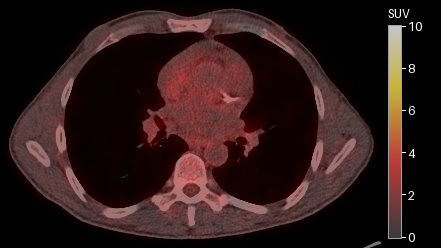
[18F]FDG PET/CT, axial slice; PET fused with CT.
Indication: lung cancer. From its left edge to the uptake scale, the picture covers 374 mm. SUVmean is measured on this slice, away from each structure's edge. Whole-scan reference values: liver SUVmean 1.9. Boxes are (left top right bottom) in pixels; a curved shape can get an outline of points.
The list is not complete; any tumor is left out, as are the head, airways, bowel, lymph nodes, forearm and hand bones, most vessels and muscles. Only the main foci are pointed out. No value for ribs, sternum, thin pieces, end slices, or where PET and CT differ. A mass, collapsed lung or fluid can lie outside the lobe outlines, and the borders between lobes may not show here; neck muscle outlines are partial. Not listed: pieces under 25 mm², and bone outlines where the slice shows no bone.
Thoracic level.
On this slice:
- Left lower lobe: (213 139 313 204); SUVmean 0.5, well below the liver
- Right lower lobe: (69 131 186 207); SUVmean 0.4, well below the liver
- Right middle lobe: (117 59 166 132); SUVmean 0.6, well below the liver
- Left upper lobe: (215 32 317 150); SUVmean 0.5, well below the liver
- Right upper lobe: (66 32 200 150); SUVmean 0.3, well below the liver
- Left atrium: (177 99 220 133); SUVmean 1.8, similar to the liver
- Right atrium: (158 53 191 92); SUVmean 2.0, similar to the liver
- Aorta: (192 63 219 93) and (204 143 228 167); SUVmean 1.6, below the liver
- Junction of the right ventricular outflow tract and the main pulmonary artery: (224 57 251 93); SUVmean 1.7, similar to the liver
- Pulmonary artery: (250 136 259 145)
- Left deep back muscles: (197 205 242 227); SUVmean 0.8
- Right deep back muscles: (140 203 186 229); SUVmean 0.9
- Left scapula: (327 139 354 172)
- Right scapula: (27 141 49 165)
- Sternum: (169 19 209 31)
- Vertebrae (parts of two levels): (158 155 223 210) and (188 207 193 224); SUVmean 2.2
- Right ribs: (96 34 117 52) and (61 80 72 105) and (56 126 65 152) and (67 169 85 201) and (151 194 161 203) and (106 205 137 216)
- Left ribs: (261 29 294 56) and (315 88 323 118) and (312 143 322 170) and (209 180 214 187) and (283 182 306 209) and outline 222,193 253,205 262,206 266,210 265,212 253,212 229,202 225,203 220,197